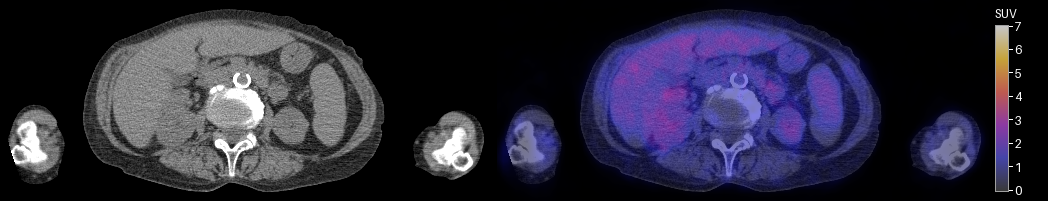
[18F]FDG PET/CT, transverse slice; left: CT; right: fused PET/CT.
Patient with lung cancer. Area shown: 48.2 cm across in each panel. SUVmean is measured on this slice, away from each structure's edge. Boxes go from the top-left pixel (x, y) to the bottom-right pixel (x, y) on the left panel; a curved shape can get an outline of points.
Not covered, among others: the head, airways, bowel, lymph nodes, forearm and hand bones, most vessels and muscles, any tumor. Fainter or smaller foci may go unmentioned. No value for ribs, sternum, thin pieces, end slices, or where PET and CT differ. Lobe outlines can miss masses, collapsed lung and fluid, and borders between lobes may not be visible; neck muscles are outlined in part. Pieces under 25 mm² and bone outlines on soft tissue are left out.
Abdominal level.
Structures:
- Gallbladder: (174, 75) to (182, 79)
- Left kidney: (274, 106) to (308, 143); mean SUV 1.9
- Right kidney: (157, 89) to (191, 143); mean SUV 2.1
- Liver: outline (224, 25) (280, 32) (290, 41) (261, 53) (227, 53) (212, 57) (201, 55) (197, 44) (194, 68) (187, 73) (172, 75) (171, 91) (159, 106) (156, 128) (148, 144) (137, 146) (128, 141) (113, 111) (114, 84) (127, 62) (142, 48) (167, 35) (190, 28); mean SUV 1.9
- Pancreas: (206, 67) to (213, 71)
- Spleen: (309, 63) to (345, 145); mean SUV 1.6
- Stomach with its contents: (280, 43) to (310, 71); mean SUV 1.5
- Aorta: (234, 72) to (250, 86)
- IVC: (204, 77) to (219, 85)
- Left paraspinal muscles: (240, 149) to (296, 179); mean SUV 0.8
- Right paraspinal muscles: (166, 149) to (225, 177); mean SUV 0.9
- Left psoas muscle: (264, 109) to (273, 130)
- Right psoas muscle: (195, 111) to (203, 130)
- Left humerus: (433, 127) to (465, 165)
- Right humerus: (17, 121) to (46, 162); mean SUV 0.6
- Vertebrae (parts of two levels): (211, 86) to (222, 93) and (226, 89) to (263, 122) and (248, 134) to (256, 145) and outline (215, 140) (225, 141) (231, 149) (243, 140) (251, 143) (251, 148) (237, 155) (233, 176) (229, 174) (228, 157) (222, 148) (215, 145)